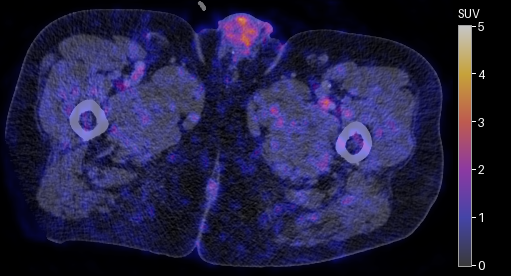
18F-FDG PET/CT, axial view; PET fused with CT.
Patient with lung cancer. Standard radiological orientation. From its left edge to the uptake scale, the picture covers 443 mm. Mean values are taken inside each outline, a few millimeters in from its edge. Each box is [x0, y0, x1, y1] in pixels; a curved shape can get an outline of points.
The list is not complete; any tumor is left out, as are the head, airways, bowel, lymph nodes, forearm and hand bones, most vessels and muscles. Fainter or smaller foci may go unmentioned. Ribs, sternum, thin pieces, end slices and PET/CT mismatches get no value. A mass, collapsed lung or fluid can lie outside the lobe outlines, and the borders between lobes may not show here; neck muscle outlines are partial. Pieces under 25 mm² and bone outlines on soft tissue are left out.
Level of the upper thighs, below the pelvic bones.
| Structure | Location | Uptake |
|---|---|---|
| left gluteus maximus | [294, 176, 385, 242] | SUVmean about 0.5 |
| right gluteus maximus | [46, 158, 106, 215] | SUVmean about 0.5 |
| left femur | [336, 121, 371, 162] | SUVmean about 1.0 |
| right femur | [69, 99, 107, 140] | SUVmean about 0.8 |